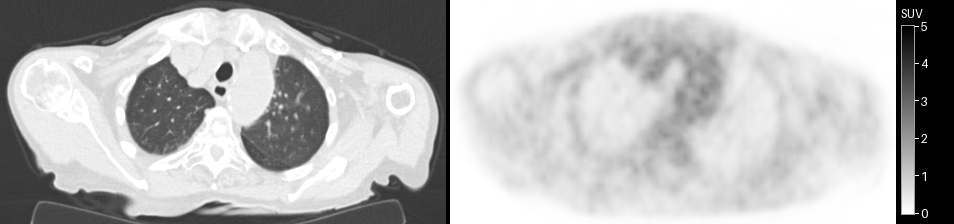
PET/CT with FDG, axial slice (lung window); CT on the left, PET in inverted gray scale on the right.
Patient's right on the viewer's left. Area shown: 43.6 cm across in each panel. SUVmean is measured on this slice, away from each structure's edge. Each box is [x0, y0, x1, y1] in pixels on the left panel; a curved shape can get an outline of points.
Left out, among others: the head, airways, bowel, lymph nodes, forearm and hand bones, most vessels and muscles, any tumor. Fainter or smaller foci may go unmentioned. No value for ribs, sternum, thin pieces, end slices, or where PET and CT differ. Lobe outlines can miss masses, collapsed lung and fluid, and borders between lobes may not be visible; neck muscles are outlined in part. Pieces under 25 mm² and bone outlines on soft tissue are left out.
Thoracic level.
On this slice:
Left lower lobe: outline 243,139 290,167 271,170 260,166 247,153
Left upper lobe: [241, 56, 328, 167]; SUVmean 0.5
Right upper lobe: [126, 57, 214, 155]; SUVmean 0.5
Aorta: [231, 56, 273, 124]; SUVmean 1.9
Left deep back muscles: [220, 168, 250, 187]; SUVmean 0.9
Right deep back muscles: [180, 167, 210, 186]; SUVmean 1.1
Left clavicle: [235, 15, 267, 45]; SUVmean 0.9
Right clavicle: [157, 14, 206, 43]; SUVmean 1.0
Left humerus: [386, 83, 414, 114]; SUVmean 0.5
Right humerus: [21, 59, 72, 111]; SUVmean 0.4
Left scapula: outline 336,155 345,158 340,174 326,182 324,179 315,181 295,199 289,198 289,194 296,192; SUVmean 1.1
Right scapula: outline 74,88 87,105 98,139 128,174 146,182 145,187 136,185 120,169 85,123 67,120 57,113 68,102 and [75, 57, 91, 72]; SUVmean 0.8
Vertebrae (parts of three levels): [212, 107, 223, 112] and [200, 113, 236, 144] and [183, 145, 248, 175]; SUVmean 1.6
Right ribs: [147, 47, 170, 64] and [120, 76, 134, 96] and [117, 108, 123, 124] and outline 197,137 201,142 200,147 189,153 176,167 151,169 152,165 164,157 177,154 190,146 and [121, 142, 136, 156]
Left ribs: [267, 34, 288, 53] and [304, 60, 319, 75] and [326, 90, 334, 106] and [326, 123, 336, 144] and [232, 142, 252, 164] and [283, 165, 311, 179]